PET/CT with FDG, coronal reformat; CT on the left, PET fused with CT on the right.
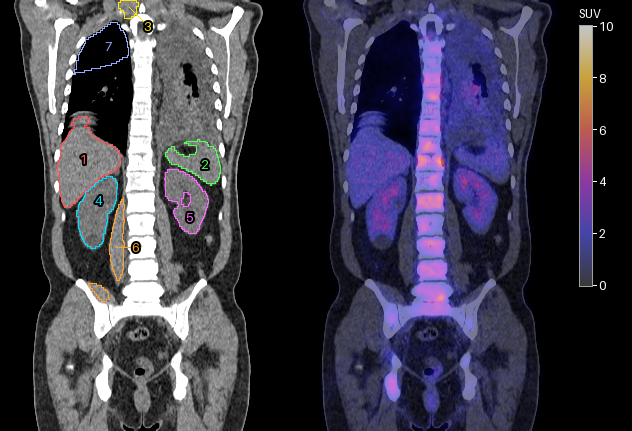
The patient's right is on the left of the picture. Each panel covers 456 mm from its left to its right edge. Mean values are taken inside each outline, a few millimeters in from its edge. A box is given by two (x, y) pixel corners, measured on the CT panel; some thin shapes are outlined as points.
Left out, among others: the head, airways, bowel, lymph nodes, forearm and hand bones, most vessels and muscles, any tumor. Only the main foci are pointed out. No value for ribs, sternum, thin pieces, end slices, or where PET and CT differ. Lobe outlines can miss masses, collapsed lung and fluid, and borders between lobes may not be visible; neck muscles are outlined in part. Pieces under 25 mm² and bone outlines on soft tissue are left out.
The plane lies in the back part of the trunk.
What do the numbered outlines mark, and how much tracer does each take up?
1: liver, SUVmean about 2.2
2: spleen, SUVmean about 2.0
3: right deep back muscles, SUVmean about 0.7
4: right kidney, SUVmean about 2.5
5: left kidney, SUVmean about 2.6
6: right psoas and iliacus, SUVmean about 0.6
7: right upper lobe, SUVmean about 0.6
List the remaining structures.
Right adrenal gland: (114, 169)-(119, 173)
Right lower lobe: (62, 56)-(131, 153); SUVmean about 0.7
Aorta: (154, 77)-(160, 91)
Left deep back muscles: (145, 0)-(163, 18); SUVmean about 0.7
Left gluteus maximus: (202, 330)-(235, 430); SUVmean about 0.5
Right gluteus maximus: (48, 332)-(77, 428); SUVmean about 0.5
Left gluteus medius: (190, 287)-(230, 351); SUVmean about 0.5
Right gluteus medius: (52, 285)-(89, 348); SUVmean about 0.4
Left psoas: (156, 195)-(178, 284); SUVmean about 0.6
Left iliopsoas: (179, 287)-(190, 299)
Left ilium: outline (200, 279) (205, 279) (205, 286) (194, 296) (189, 304) (187, 333) (184, 338) (181, 338) (174, 329) (176, 307) (189, 297); SUVmean about 1.3
Left hip bone: (171, 352)-(187, 400); SUVmean about 1.2
Right ilium: outline (77, 279) (83, 279) (95, 299) (106, 305) (110, 327) (102, 336) (97, 336) (94, 331) (94, 307) (84, 290) (75, 284); SUVmean about 2.0
Right hip bone: (96, 356)-(111, 400); SUVmean about 3.5
Sacrum: (109, 302)-(175, 323); SUVmean about 3.1
Right clavicle: (65, 0)-(76, 3)
Right humerus: (35, 0)-(46, 6)
Left scapula: outline (236, 6) (241, 7) (242, 9) (242, 12) (241, 13) (241, 16) (240, 16) (238, 20) (237, 20) (235, 22) (235, 25) (233, 26) (230, 33) (228, 34) (228, 38) (227, 39) (227, 42) (228, 43) (228, 72) (227, 73) (227, 87) (228, 88) (228, 91) (230, 94) (230, 104) (229, 105) (229, 108) (228, 109) (228, 113) (226, 117) (225, 117) (224, 115) (224, 111) (225, 110) (225, 105) (226, 104) (226, 73) (227, 72) (227, 58) (228, 57) (227, 55) (227, 51) (226, 50) (226, 41) (224, 37) (222, 35) (221, 35) (220, 33) (216, 33) (216, 32) (214, 31) (213, 29) (212, 29) (212, 28) (224, 28) (227, 22) (230, 20) (233, 14) (233, 9) (234, 7); SUVmean about 0.7
Right scapula: outline (56, 13) (69, 17) (72, 21) (62, 28) (56, 45) (53, 86) (55, 111) (52, 113) (49, 108) (48, 96) (49, 45) (51, 47) (54, 46) (54, 19); SUVmean about 1.0
Vertebrae (parts of 17 levels): (139, 4)-(144, 12) and (129, 15)-(151, 23) and (129, 24)-(135, 35) and (146, 24)-(154, 33) and (132, 41)-(151, 57) and (133, 56)-(151, 72) and (133, 71)-(150, 85) and (132, 88)-(150, 102) and (131, 103)-(150, 117) and (129, 120)-(150, 134) and (128, 137)-(151, 153) and (127, 156)-(154, 170) and (126, 172)-(153, 190) and (127, 193)-(153, 211) and (127, 214)-(154, 233) and (128, 236)-(155, 258) and (128, 260)-(156, 278) and (122, 283)-(163, 301); SUVmean about 3.6 away from the foci
Right ribs: (122, 24)-(128, 29) and (76, 37)-(84, 48) and (129, 39)-(132, 48) and (69, 54)-(75, 65) and (66, 69)-(70, 80) and (64, 86)-(70, 95) and (61, 103)-(67, 113) and (59, 124)-(62, 134) and (55, 150)-(58, 160) and (55, 182)-(58, 190) and (61, 214)-(64, 218)
Left ribs: (157, 24)-(164, 29) and (194, 28)-(202, 38) and (152, 39)-(155, 46) and (206, 49)-(211, 57) and (212, 66)-(216, 74) and (214, 82)-(219, 93) and (215, 99)-(220, 110) and (217, 120)-(220, 130) and (219, 142)-(223, 156) and (222, 176)-(225, 186) and (219, 212)-(221, 218)
Increased uptake in or close to the left kidney lies at (173, 178)-(177, 185) and (187, 212)-(188, 215); brightest of these: peak SUV 5.0 in this picture. Increased uptake in or close to the right kidney lies at (94, 197)-(96, 200) and (103, 189)-(106, 194); brightest of these: peak SUV 4.7 in this picture.
Focal uptake at the edge of the spine, at (144, 156)-(154, 168): peak SUV 6.8 in this picture. Focal uptake in the spine, at (128, 156)-(139, 166): peak SUV 5.6 in this picture. There is a focus of increased uptake in the chest, left of the midline (peak SUV 3.7 in this picture), at (182, 84)-(189, 93). At the edge of a vertebra, degenerative change or muscle can take up FDG; infection, inflammation or a tumor can look the same.